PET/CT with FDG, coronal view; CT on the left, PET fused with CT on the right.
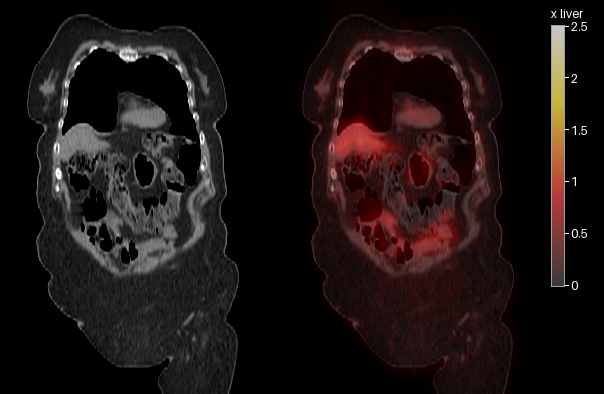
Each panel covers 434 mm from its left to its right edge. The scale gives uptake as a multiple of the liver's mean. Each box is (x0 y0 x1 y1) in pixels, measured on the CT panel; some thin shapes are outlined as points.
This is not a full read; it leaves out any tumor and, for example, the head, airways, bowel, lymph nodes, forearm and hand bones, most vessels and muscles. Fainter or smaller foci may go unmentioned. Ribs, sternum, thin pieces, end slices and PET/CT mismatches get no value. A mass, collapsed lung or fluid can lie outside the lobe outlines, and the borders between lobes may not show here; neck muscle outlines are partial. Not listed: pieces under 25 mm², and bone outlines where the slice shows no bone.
The plane lies in the front part of the trunk.
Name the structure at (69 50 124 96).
Right upper lobe, mean uptake 0.1 times the liver's.
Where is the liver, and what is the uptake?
At (59 122 108 162); here 0.9 times the whole liver's mean.
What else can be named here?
Sternum: (119 47 137 62)
Stomach: (133 153 156 187); mean uptake 0.4 times the liver's
Left upper lobe: (119 56 197 140); mean uptake 0.1 times the liver's
Left ribs: (164 56 170 58) and (177 66 181 71) and (187 81 190 90) and (188 100 192 105) and (193 113 197 121) and (199 131 203 143) and (201 159 206 168)
Right ribs: (90 47 95 52) and (75 63 80 68) and (65 81 69 87) and (64 100 67 105) and (59 119 62 127) and (54 144 58 152) and (56 169 60 177)
Right middle lobe: (62 91 116 130); mean uptake 0.2 times the liver's
Myocardium: (149 106 167 124)
Right ventricle: (122 100 154 127); mean uptake 0.4 times the liver's